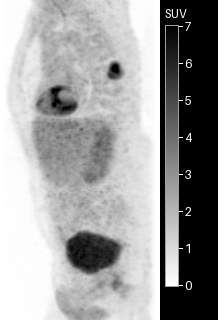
FDG PET maximum intensity projection (MIP), seen from the left side, from the shoulders to the upper thighs; darker means more uptake.
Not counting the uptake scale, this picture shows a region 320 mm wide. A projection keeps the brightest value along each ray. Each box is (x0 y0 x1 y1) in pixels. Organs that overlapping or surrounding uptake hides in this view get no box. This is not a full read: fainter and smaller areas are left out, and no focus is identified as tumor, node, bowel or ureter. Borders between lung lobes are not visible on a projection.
Visible uptake, head to foot:
- Heart: (28 71 81 119); peak above the display maximum of SUV 7
- Liver: (27 115 114 194); around SUV 2.8 as projected
- Bladder: (63 230 120 275); peak above the display maximum of SUV 7
- Kidney region: (77 124 116 189); SUV up to 4.8 here
A focus of increased uptake lies at the level of the chest, at (105 61 123 80); peak above the display maximum of SUV 7.